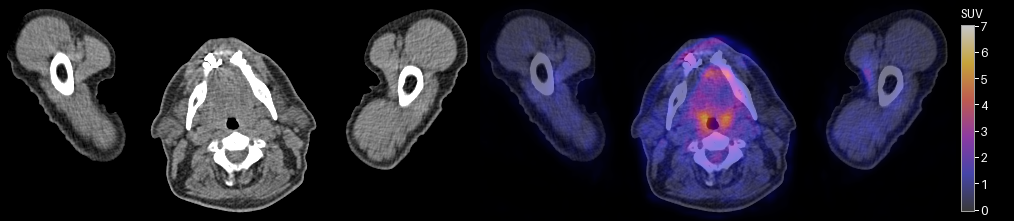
FDG PET/CT, transverse slice; CT on the left, PET fused with CT on the right.
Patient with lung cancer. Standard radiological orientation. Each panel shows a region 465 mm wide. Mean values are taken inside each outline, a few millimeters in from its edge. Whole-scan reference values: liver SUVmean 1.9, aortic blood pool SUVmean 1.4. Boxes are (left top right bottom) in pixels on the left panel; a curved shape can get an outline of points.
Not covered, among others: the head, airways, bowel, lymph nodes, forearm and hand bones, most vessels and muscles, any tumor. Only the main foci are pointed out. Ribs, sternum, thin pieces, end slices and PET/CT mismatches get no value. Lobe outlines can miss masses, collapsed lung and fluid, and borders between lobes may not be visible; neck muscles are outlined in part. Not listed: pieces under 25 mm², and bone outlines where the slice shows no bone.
Level of the upper cervical spine.
On this slice:
Left humerus: (398 64 422 107); SUVmean about 0.5
Right humerus: (50 52 73 95); SUVmean about 0.5
Cervical vertebra: (223 132 248 150) and outline 255,140 265,143 259,147 262,154 259,159 250,163 245,170 233,170 231,174 216,162 216,152 209,148 213,141 217,141 215,146 220,151 223,149 226,159 239,166 249,154 250,147 255,145; SUVmean about 1.7
A focus of increased uptake lies at the level of the upper neck, near the midline, next to the spine, at (209 87 262 137); peak SUV 5.3 in this picture. A focus of increased uptake lies at the level of the upper neck, over 4 cm in front of the spine, near the midline, at (222 67 252 83); peak SUV 4.1 in this picture. Focal uptake at the level of the upper neck, over 4 cm in front of the spine, at (201 51 211 59): peak SUV 3.2 in this picture. There is a focus of increased uptake at the level of the upper neck, right of the midline, in front of the spine (peak SUV 2.8 in this picture), at (217 91 224 99).